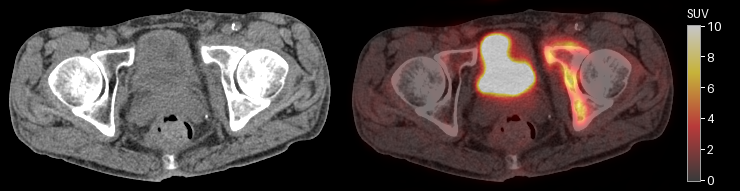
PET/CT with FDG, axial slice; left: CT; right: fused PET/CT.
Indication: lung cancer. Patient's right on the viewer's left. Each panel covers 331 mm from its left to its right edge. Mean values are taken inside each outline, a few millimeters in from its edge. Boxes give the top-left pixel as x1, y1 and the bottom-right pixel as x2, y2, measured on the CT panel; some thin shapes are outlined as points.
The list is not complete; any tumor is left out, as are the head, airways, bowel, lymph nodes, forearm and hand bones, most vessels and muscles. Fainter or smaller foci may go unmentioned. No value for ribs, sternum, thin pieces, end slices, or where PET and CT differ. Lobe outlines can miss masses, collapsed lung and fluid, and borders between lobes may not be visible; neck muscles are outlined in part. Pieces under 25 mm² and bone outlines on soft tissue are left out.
The slice passes through the pelvis.
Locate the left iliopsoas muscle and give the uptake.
At x1=239 y1=21 x2=277 y2=46; mean SUV 0.5.
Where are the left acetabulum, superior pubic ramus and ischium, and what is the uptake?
Outline 202,46 244,49 245,54 233,71 234,85 270,100 264,110 252,116 239,130 232,130 229,123 222,71 214,62 203,60; mean SUV 0.8 away from the foci.
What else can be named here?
Right gluteus medius: x1=14 y1=70 x2=36 y2=118; mean SUV 0.7
Right femur: x1=47 y1=56 x2=102 y2=109; mean SUV 0.4
Left external iliac or femoral artery: x1=231 y1=21 x2=241 y2=31
Coccyx or lowest sacrum: x1=166 y1=155 x2=173 y2=168
Left femur: x1=236 y1=49 x2=289 y2=99; mean SUV 0.5
Right external iliac or femoral artery: x1=96 y1=35 x2=104 y2=41
Right gluteus minimus: x1=33 y1=95 x2=43 y2=108
Left external iliac or femoral vein: x1=222 y1=24 x2=232 y2=34
Right gluteus maximus: x1=25 y1=126 x2=152 y2=172; mean SUV 0.5
Right iliopsoas muscle: x1=57 y1=32 x2=89 y2=49; mean SUV 0.8
Right acetabulum, superior pubic ramus and ischium: x1=73 y1=46 x2=135 y2=136; mean SUV 0.9
Right external iliac or femoral vein: x1=104 y1=36 x2=115 y2=46
Bladder: x1=131 y1=32 x2=198 y2=117; peak above the display maximum of SUV 10
Left gluteus maximus: outline 308,109 315,110 314,121 303,131 274,145 206,168 196,168 190,163 191,155 199,150 223,146; mean SUV 0.5
Increased uptake in or close to the bladder lies at x1=133 y1=33 x2=192 y2=97; peak above the display maximum of SUV 10.
Increased uptake in the left pelvic bone covers x1=216 y1=62 x2=243 y2=123 (SUV up to 8.2 here). A focus of increased uptake lies at the edge of the left pelvic bone, at x1=201 y1=40 x2=240 y2=66; SUV up to 6.8 here.